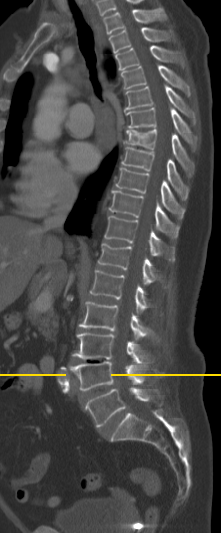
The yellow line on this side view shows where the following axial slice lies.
The line crosses the L4 vertebral body.
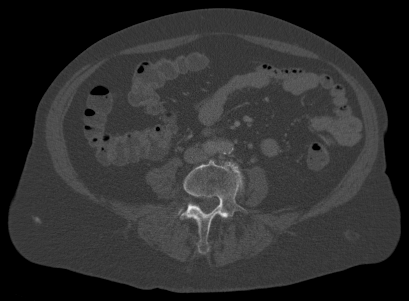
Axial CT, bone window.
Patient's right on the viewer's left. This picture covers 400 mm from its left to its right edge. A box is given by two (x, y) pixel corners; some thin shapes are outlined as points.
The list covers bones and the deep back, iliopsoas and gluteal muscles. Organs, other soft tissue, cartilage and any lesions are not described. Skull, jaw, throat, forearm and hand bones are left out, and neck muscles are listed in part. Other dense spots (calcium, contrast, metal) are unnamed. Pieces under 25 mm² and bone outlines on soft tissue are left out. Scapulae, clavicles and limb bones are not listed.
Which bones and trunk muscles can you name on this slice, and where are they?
| Structure | Location |
|---|---|
| L4 | (180, 160)-(246, 253) |
| left paraspinal muscles | (212, 219)-(269, 262) |
| right paraspinal muscles | (138, 213)-(196, 258) |
| left psoas muscle | (247, 168)-(265, 204) |
| right psoas muscle | (149, 160)-(180, 196) |